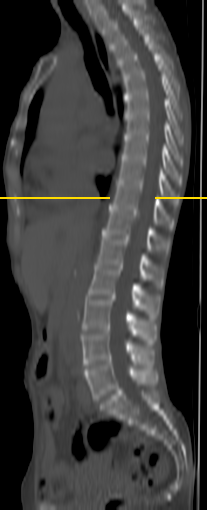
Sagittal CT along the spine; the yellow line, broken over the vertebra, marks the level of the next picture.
The line crosses the T11 vertebral body.
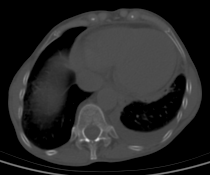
Transverse CT slice, bone window.
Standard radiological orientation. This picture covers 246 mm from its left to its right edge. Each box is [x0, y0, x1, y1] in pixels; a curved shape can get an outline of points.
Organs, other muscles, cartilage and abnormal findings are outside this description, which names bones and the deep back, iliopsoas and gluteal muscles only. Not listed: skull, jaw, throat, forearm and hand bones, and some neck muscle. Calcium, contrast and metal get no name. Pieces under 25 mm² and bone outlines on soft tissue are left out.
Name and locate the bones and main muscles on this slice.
[{"structure": "part of T10", "location": "[89, 144, 96, 159]"}, {"structure": "T11 vertebra", "location": "[76, 104, 110, 147]"}, {"structure": "left 5th rib", "location": "[166, 30, 184, 57]"}, {"structure": "left 6th rib", "location": "[186, 77, 190, 94]"}, {"structure": "left 7th rib", "location": "[182, 97, 188, 109]"}, {"structure": "left 8th rib", "location": "[177, 110, 181, 121]"}, {"structure": "left 9th rib", "location": "[162, 127, 174, 141]"}, {"structure": "left 10th rib", "location": "[128, 146, 146, 150]"}, {"structure": "left 11th rib", "location": "[109, 127, 119, 138]"}, {"structure": "right 5th rib", "location": "[40, 34, 56, 50]"}, {"structure": "right 6th rib", "location": "[23, 73, 28, 85]"}, {"structure": "right 7th rib", "location": "[20, 89, 24, 100]"}, {"structure": "right 8th rib", "location": "[18, 107, 21, 118]"}, {"structure": "right 9th rib", "location": "[20, 133, 30, 147]"}, {"structure": "right 10th rib", "location": "[46, 150, 57, 155]"}, {"structure": "right 11th rib", "location": "[72, 128, 77, 137]"}, {"structure": "left deep back muscles", "location": "[98, 144, 129, 158]"}, {"structure": "right deep back muscles", "location": "[59, 147, 88, 162]"}]